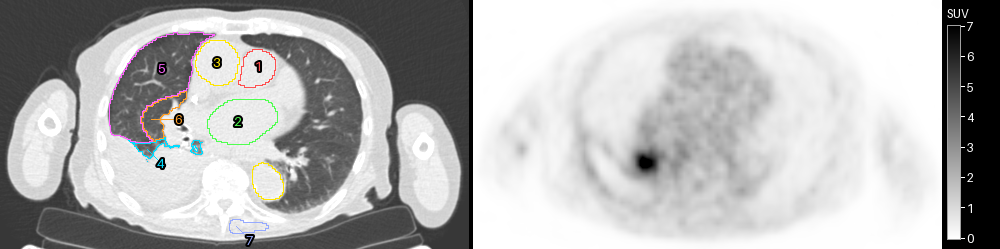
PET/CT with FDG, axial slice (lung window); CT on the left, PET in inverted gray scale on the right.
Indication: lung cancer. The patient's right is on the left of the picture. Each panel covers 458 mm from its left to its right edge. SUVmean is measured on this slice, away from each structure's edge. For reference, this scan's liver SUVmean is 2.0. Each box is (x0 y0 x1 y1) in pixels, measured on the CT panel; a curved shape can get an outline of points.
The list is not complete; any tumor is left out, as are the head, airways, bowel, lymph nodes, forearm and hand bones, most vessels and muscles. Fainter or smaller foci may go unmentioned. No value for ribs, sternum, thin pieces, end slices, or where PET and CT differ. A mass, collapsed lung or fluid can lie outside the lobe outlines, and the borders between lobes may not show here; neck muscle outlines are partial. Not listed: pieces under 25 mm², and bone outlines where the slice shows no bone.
Thoracic level.
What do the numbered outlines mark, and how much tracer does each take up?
1: pulmonary artery, SUVmean 1.9, similar to the liver
2: left atrium, SUVmean 2.0, similar to the liver
3: aorta, SUVmean 1.9, similar to the liver
4: right lower lobe
5: right upper lobe, SUVmean 0.5, well below the liver
6: right middle lobe
7: left deep back muscles, SUVmean 1.1
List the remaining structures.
Left lower lobe: (264 136 357 213); SUVmean 0.6, well below the liver
Left upper lobe: (241 32 362 148); SUVmean 0.5, well below the liver
Right deep back muscles: (184 217 219 232); SUVmean 1.4
Left humerus: (413 133 433 159); SUVmean 0.6
Right humerus: (38 109 60 135); SUVmean 0.5
Sternum: (221 20 255 33)
Vertebrae (parts of two levels): (204 162 243 188) and (206 194 242 213) and (220 213 234 230)
Right ribs: (116 48 134 73) and (99 97 108 116) and (98 132 105 151) and (103 160 112 184) and (166 193 208 217) and (121 194 142 215)
Left ribs: (327 43 343 58) and (357 80 365 98) and (364 119 371 135) and (352 152 363 173) and (315 191 345 219) and outline 245,194 254,205 281,218 282,222 256,217 241,202 241,198
There is a focus of increased uptake in the chest, right of the midline, next to the right lower lobe (peak above SUV 7, the top of the scale), at (159 144 193 178). Focal uptake in the chest, right of the midline, next to the spine and the right lower lobe, at (197 147 216 173): peak SUV 3.3 in this picture.